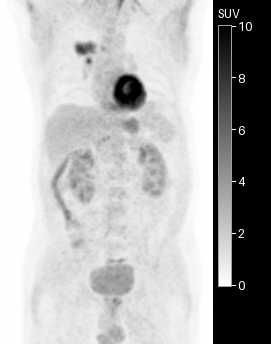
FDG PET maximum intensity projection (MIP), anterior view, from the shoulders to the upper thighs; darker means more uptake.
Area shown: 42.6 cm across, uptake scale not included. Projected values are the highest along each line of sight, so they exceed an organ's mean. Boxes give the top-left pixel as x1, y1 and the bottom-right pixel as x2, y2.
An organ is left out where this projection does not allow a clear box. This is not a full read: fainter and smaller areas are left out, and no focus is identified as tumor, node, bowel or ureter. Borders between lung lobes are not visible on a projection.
[{"structure": "heart", "location": "x1=87 y1=64 x2=148 y2=113", "uptake": "peak above the display maximum of SUV 10"}, {"structure": "spleen", "location": "x1=128 y1=99 x2=179 y2=146", "uptake": "around SUV 1.8 as projected"}, {"structure": "liver", "location": "x1=43 y1=104 x2=131 y2=169", "uptake": "around SUV 2.3 as projected"}, {"structure": "left kidney", "location": "x1=133 y1=135 x2=168 y2=199", "uptake": "SUV up to 5.3 here"}, {"structure": "right kidney", "location": "x1=63 y1=138 x2=100 y2=205", "uptake": "SUV up to 5.0 here"}, {"structure": "bladder", "location": "x1=90 y1=268 x2=134 y2=303", "uptake": "SUV up to 5.1 here"}]
A focus of increased uptake lies in the right lung field, in or next to the upper lobe of the right lung, at x1=74 y1=40 x2=97 y2=56; SUV up to 7.8 here. A focus of increased uptake lies in the chest, right of the midline, at x1=84 y1=55 x2=92 y2=65; SUV up to 7.1 here. Focal uptake in the lower neck, left of the midline, at x1=116 y1=0 x2=125 y2=11: SUV up to 5.7 here. A focus of increased uptake lies in the lower neck, near the midline, at x1=113 y1=0 x2=118 y2=8; SUV up to 3.9 here. There is a focus of increased uptake in the right arm or shoulder (SUV up to 3.8 here), at x1=27 y1=2 x2=33 y2=12. A focus of increased uptake lies in the chest, near the midline, at x1=99 y1=45 x2=107 y2=52; SUV up to 3.7 here.
Further areas of uptake project over the abdomen or pelvis at x1=52 y1=164 x2=65 y2=187 and x1=64 y1=209 x2=71 y2=220; brightest of these: SUV up to 5.0 here.